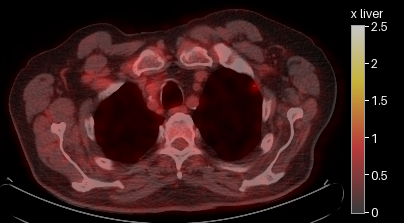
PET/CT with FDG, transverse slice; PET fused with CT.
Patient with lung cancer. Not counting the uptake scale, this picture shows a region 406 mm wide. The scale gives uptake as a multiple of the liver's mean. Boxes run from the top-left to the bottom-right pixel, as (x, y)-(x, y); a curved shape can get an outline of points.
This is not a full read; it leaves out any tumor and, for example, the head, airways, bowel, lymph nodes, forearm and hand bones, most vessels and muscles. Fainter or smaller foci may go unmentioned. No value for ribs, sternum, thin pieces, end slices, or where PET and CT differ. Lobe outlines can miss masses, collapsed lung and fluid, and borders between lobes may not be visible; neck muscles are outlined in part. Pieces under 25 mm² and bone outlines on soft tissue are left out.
Chest.
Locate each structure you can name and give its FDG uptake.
Left upper lobe (193, 70)-(260, 158): mean uptake 0.2 times the liver's. The right upper lobe is at (95, 85)-(163, 161), mean uptake 0.2 times the liver's. The left deep back muscles are at (184, 156)-(212, 176), mean uptake 0.4 times the liver's. Right deep back muscles (147, 156)-(174, 177): mean uptake 0.4 times the liver's. The left clavicle is at (180, 46)-(212, 65), mean uptake 0.5 times the liver's. The right clavicle is at (132, 50)-(163, 74), mean uptake 0.5 times the liver's. The left scapula is at outline (291, 108) (301, 109) (302, 114) (293, 122) (292, 137) (278, 154) (272, 167) (275, 173) (282, 175) (273, 182) (249, 184) (241, 189) (243, 181) (260, 174) (288, 141) (291, 126) (287, 112), mean uptake 0.3 times the liver's. Right scapula, outline (53, 123) (64, 123) (62, 148) (87, 176) (102, 182) (118, 180) (122, 186) (94, 186) (87, 190) (75, 188) (73, 183) (81, 179) (81, 174) (63, 153) (59, 137) (51, 131), mean uptake 0.4 times the liver's. Vertebrae (parts of two levels) (168, 113)-(191, 124) and (157, 123)-(200, 168): mean uptake 0.6 times the liver's. The right ribs are at (100, 83)-(121, 99) and (86, 119)-(93, 139) and (160, 129)-(162, 138) and (97, 158)-(111, 169). Left ribs at (219, 46)-(252, 76) and (262, 101)-(269, 120) and (261, 135)-(272, 152) and (221, 165)-(245, 171).